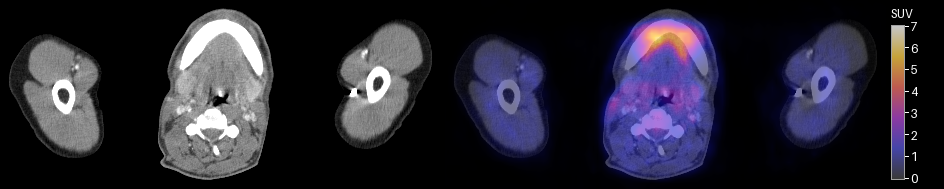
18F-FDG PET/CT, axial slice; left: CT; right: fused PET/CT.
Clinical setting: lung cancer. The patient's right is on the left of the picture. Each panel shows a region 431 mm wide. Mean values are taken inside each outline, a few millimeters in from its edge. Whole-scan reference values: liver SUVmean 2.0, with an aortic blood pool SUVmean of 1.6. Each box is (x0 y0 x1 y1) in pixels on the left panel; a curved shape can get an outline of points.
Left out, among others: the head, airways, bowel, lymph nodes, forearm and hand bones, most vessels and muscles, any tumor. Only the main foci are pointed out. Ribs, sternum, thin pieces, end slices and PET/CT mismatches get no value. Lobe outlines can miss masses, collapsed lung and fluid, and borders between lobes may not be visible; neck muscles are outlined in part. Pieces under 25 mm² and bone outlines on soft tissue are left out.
Level of the middle cervical spine.
Left humerus (366 66 389 103): SUVmean 1.1. The right humerus is at (52 79 74 113), SUVmean 0.6. Cervical vertebrae (parts of two levels): (205 109 219 114) and (187 115 238 138) and (213 146 218 154).
Increased uptake at the level of the middle of the neck, over 4 cm in front of the spine, near the midline covers (192 23 255 63) (peak SUV 6.0 in this picture).